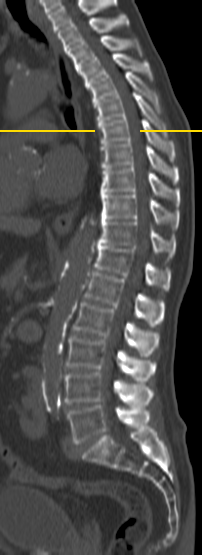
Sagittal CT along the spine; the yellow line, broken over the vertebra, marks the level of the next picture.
Level: T7.
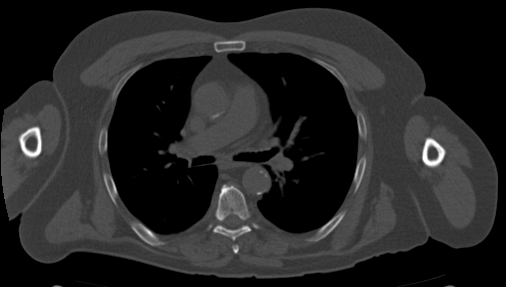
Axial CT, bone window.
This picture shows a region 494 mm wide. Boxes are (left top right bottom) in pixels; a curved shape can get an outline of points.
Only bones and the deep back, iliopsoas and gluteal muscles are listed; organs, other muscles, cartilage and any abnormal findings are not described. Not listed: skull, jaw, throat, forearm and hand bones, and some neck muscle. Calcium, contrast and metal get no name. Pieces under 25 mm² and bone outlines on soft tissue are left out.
Structures:
Part of T6: (232 244 237 252)
T7 vertebra: (217 186 248 220) and (212 226 250 238)
Left 4th rib: (317 59 347 86)
Left 5th rib: (357 113 365 138)
Left 6th rib: (354 158 365 192)
Left 7th rib: (306 213 344 240)
Right 4th rib: (112 65 139 98)
Right 5th rib: (98 129 106 154)
Right 6th rib: (104 173 117 205)
Right 7th rib: (132 224 165 245)
Sternum: (214 40 245 51)
Left humerus: (422 137 445 167)
Right humerus: (19 126 41 158)
Left deep back muscles: (241 235 282 255)
Right deep back muscles: (184 235 230 258)